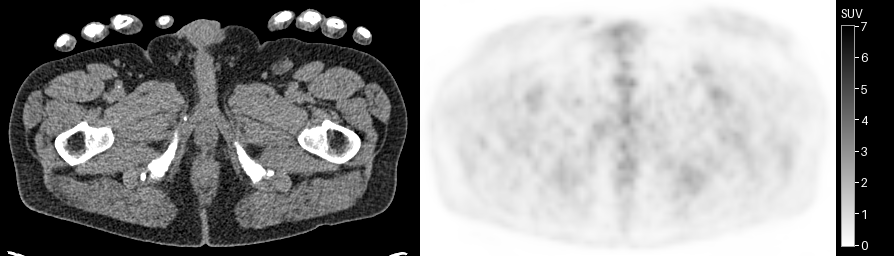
PET/CT with FDG, axial slice; left: CT; right: PET, darker meaning more uptake.
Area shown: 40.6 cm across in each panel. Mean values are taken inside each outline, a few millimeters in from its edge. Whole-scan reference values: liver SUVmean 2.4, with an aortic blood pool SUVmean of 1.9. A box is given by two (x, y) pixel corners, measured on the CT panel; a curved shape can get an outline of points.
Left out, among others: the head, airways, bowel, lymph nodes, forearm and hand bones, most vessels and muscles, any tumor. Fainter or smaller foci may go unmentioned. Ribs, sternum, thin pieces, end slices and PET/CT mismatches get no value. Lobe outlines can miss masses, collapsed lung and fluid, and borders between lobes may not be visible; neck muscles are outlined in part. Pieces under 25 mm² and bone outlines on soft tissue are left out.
Pelvis.
Structures:
- Left gluteus maximus: (238, 173)-(363, 226); mean SUV 0.7
- Right gluteus maximus: (52, 176)-(172, 225); mean SUV 0.7
- Left ischiopubic ramus and ischium: outline (235, 141) (239, 142) (252, 161) (272, 174) (261, 178) (259, 182) (253, 182) (241, 166); mean SUV 1.3
- Right ischiopubic ramus and ischium: outline (176, 132) (177, 143) (168, 168) (160, 177) (152, 177) (147, 166) (153, 159) (160, 158) (166, 152)
- Right ischium: (141, 172)-(145, 178)
- Left femur: (299, 120)-(360, 163); mean SUV 1.1
- Right femur: (55, 122)-(113, 165); mean SUV 1.0